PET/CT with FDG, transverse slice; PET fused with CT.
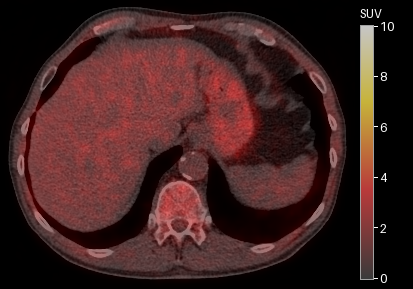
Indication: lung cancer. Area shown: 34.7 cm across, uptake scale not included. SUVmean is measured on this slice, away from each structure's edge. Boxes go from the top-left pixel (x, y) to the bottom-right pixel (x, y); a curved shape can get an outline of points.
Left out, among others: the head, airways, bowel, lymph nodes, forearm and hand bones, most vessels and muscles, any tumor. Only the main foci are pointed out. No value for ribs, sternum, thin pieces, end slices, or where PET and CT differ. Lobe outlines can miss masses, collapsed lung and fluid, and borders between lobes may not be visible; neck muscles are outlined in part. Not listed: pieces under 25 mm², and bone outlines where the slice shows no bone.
Level of the lung bases and upper abdomen.
The liver is at (28, 38) to (216, 232), mean SUV 1.8. The lower lobe of the left lung is at outline (305, 94) (321, 96) (329, 124) (329, 170) (318, 206) (303, 223) (276, 240) (240, 240) (223, 232) (214, 221) (208, 203) (210, 162) (221, 173) (230, 198) (243, 210) (256, 213) (283, 211) (301, 204) (313, 192) (320, 151) (316, 144) (317, 130) (313, 126) (313, 108) (307, 103), mean SUV 0.4, well below the liver. Lower lobe of the right lung, outline (174, 148) (181, 150) (179, 157) (159, 176) (146, 221) (132, 237) (104, 247) (83, 246) (48, 223) (39, 210) (60, 227) (80, 235) (106, 230) (130, 214) (142, 194) (151, 165) and outline (77, 47) (87, 47) (89, 50) (69, 65) (55, 89) (39, 104) (43, 91) (56, 77) (60, 64), mean SUV 0.3, well below the liver. Middle lobe of the right lung: (80, 39) to (96, 47). The upper lobe of the left lung is at (294, 74) to (319, 93). The spleen is at (225, 154) to (313, 209), mean SUV 1.3, below the liver. Stomach with its contents, (194, 58) to (253, 158), mean SUV 2.4, above the liver. The aorta is at (179, 151) to (207, 178), mean SUV 1.2, below the liver. IVC at (148, 136) to (161, 149). Left paraspinal muscles, (183, 238) to (249, 267), mean SUV 0.9. Right paraspinal muscles (116, 238) to (173, 267): mean SUV 0.9. Vertebra (154, 181) to (206, 244): mean SUV 2.5. Right ribs: (40, 71) to (53, 89) and (22, 118) to (29, 133) and (17, 154) to (22, 173) and (34, 210) to (52, 230) and (149, 213) to (155, 226) and (86, 248) to (112, 257). Left ribs at (310, 71) to (326, 92) and (328, 114) to (335, 129) and (330, 148) to (336, 166) and (307, 202) to (324, 224) and (205, 215) to (210, 223) and (251, 244) to (273, 252).